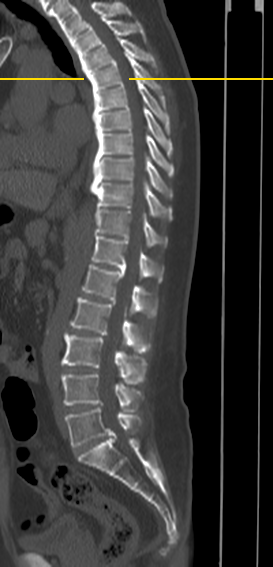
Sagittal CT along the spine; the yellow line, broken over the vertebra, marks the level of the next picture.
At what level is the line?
The line crosses the T5 vertebral body.
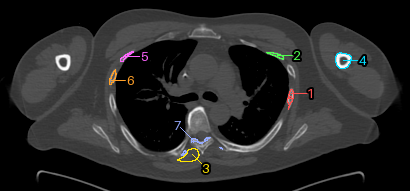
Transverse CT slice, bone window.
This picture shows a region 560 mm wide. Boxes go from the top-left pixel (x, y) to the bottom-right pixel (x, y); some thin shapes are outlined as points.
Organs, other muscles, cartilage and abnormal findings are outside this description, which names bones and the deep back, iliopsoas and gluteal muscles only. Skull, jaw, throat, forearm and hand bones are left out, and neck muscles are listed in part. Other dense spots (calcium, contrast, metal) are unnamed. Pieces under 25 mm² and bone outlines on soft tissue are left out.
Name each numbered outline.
1: left 5th rib
2: left 3rd rib
3: right deep back muscles
4: left humerus
5: right 3rd rib
6: right 4th rib
7: T6 vertebra
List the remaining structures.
T5 vertebra: (187, 109) to (209, 133) and (191, 138) to (213, 153)
Left 2nd rib: (240, 40) to (255, 46)
Left 4th rib: (287, 65) to (294, 77)
Left 6th rib: outline (281, 120) (280, 127) (270, 141) (259, 149) (248, 152) (226, 150) (213, 135) (229, 143) (249, 146) (260, 142)
Right 2nd rib: (155, 34) to (168, 41)
Right 5th rib: (109, 94) to (115, 115)
Right 6th rib: outline (120, 125) (122, 125) (135, 139) (138, 147) (148, 154) (141, 153) (127, 140) (121, 131) and (168, 132) to (190, 155)
Sternum: (191, 25) to (219, 38)
Right humerus: (55, 54) to (70, 70)
Left scapula: outline (303, 124) (307, 125) (305, 131) (286, 149) (284, 149) (286, 143)
Right scapula: outline (93, 124) (100, 126) (110, 142) (118, 148) (117, 152) (111, 147) (105, 138) (99, 135) (93, 129)
Left deep back muscles: (206, 146) to (230, 158)